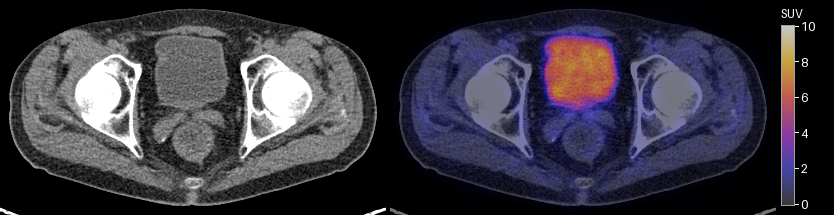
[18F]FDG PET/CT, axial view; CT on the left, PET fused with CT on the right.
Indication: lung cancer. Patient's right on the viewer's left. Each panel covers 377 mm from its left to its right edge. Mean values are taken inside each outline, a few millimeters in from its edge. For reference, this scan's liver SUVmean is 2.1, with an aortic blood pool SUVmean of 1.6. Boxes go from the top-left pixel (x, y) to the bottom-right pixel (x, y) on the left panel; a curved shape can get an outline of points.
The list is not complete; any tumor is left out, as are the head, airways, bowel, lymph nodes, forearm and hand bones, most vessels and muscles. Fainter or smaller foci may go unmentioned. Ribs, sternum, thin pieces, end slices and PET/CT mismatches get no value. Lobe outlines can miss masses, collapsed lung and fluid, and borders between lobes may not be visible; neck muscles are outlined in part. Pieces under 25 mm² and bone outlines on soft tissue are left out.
Pelvis.
Urinary bladder (155, 36) to (227, 107): peak SUV 7.8 in this picture. Left external iliac or femoral artery: (265, 38) to (274, 47). The right external iliac or femoral artery is at (108, 39) to (117, 47). Left external iliac or femoral vein: (252, 44) to (262, 55). Right external iliac or femoral vein: (118, 44) to (128, 55). Left gluteus maximus, outline (334, 128) (347, 130) (351, 135) (341, 151) (275, 169) (233, 186) (218, 186) (221, 176) (237, 169) (248, 159), SUVmean about 0.7. Right gluteus maximus, outline (32, 128) (93, 139) (112, 152) (162, 173) (168, 179) (168, 186) (157, 188) (94, 164) (48, 154) (35, 146) (31, 138), SUVmean about 0.8. The right gluteus medius is at (24, 79) to (51, 127), SUVmean about 1.0. The left gluteus minimus is at (314, 82) to (331, 118). The right gluteus minimus is at outline (52, 73) (54, 81) (51, 94) (54, 101) (61, 110) (70, 113) (76, 120) (66, 120) (44, 111) (43, 101) (48, 95) (49, 76). Left iliopsoas, (271, 38) to (310, 61), SUVmean about 1.0. The right iliopsoas is at (69, 33) to (111, 58), SUVmean about 0.9. Left hip bone around the acetabulum, (240, 55) to (294, 154), SUVmean about 0.7. The right hip bone around the acetabulum is at (84, 55) to (140, 152), SUVmean about 0.6. Coccyx or lowest sacrum: (186, 178) to (202, 188). Left femur, (261, 70) to (312, 117), SUVmean about 0.4. Right femur (74, 72) to (121, 114): SUVmean about 0.4.